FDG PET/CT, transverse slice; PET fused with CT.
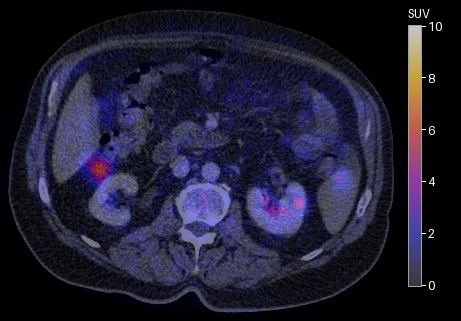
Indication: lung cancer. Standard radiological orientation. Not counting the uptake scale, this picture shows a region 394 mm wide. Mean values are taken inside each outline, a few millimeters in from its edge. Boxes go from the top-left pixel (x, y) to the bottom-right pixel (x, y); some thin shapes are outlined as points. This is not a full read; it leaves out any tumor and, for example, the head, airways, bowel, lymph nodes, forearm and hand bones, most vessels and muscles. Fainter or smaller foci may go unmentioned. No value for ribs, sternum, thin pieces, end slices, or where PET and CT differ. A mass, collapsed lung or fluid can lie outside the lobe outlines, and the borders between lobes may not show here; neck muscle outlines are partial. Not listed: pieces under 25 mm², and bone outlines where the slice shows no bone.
Abdominal level.
Left kidney, (248, 181) to (305, 234), SUVmean 2.1. The right kidney is at (89, 174) to (137, 225). Liver at (52, 74) to (99, 182). Pancreas: (172, 121) to (193, 137). Spleen at (319, 169) to (359, 233). Aorta (202, 161) to (219, 180): SUVmean 1.6. The inferior vena cava is at (171, 157) to (188, 176), SUVmean 1.5. Left deep back muscles (202, 244) to (270, 287): SUVmean 0.6. Right deep back muscles (114, 240) to (191, 280): SUVmean 0.7. Left psoas, (226, 203) to (241, 234), SUVmean 1.3. Right psoas (155, 198) to (174, 226): SUVmean 0.9. Vertebra, (175, 189) to (226, 225) and outline (182, 229) (197, 238) (206, 234) (213, 234) (213, 239) (211, 242) (202, 243) (197, 249) (197, 257) (195, 257) (195, 246) (190, 240) (183, 239), SUVmean 1.8. Right ribs: (40, 178) to (48, 200) and (81, 235) to (97, 245). Left ribs: (357, 189) to (371, 216) and (303, 249) to (322, 259).
Increased uptake in or close to the left kidney lies at (295, 201) to (301, 205); peak SUV 4.9 in this picture. Increased uptake in or close to the right kidney lies at (91, 161) to (106, 177); peak SUV 6.1 in this picture.